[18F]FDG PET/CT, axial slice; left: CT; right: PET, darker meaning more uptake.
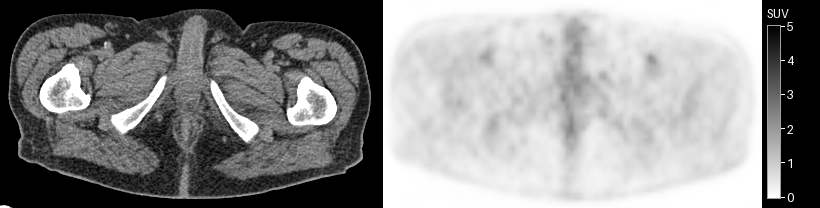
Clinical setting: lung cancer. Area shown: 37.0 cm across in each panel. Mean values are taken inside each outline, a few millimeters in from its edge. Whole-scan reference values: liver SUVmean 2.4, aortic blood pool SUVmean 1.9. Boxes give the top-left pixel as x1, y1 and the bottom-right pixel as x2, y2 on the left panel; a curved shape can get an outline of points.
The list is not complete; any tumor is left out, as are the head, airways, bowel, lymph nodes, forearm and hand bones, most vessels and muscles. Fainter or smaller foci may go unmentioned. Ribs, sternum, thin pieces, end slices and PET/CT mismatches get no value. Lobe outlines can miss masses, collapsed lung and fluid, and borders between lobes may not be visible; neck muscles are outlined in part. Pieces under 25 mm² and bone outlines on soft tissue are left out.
Pelvis.
Left gluteus maximus, x1=220 y1=134 x2=330 y2=176, SUVmean about 0.6. The right gluteus maximus is at x1=49 y1=123 x2=156 y2=171, SUVmean about 0.7. Left iliopsoas: x1=285 y1=71 x2=301 y2=85. Right iliopsoas: x1=74 y1=57 x2=90 y2=73. Left inferior pubic (ischiopubic) ramus and ischium outline 211,80 233,111 255,123 258,130 252,138 245,141 231,127 211,93: SUVmean about 1.0. The right inferior pubic (ischiopubic) ramus and ischium are at outline 163,75 164,87 158,98 132,128 120,131 112,124 112,115 147,99, SUVmean about 1.0. Left femur, x1=288 y1=77 x2=336 y2=125, SUVmean about 1.0. Right femur x1=39 y1=64 x2=89 y2=113: SUVmean about 0.9.